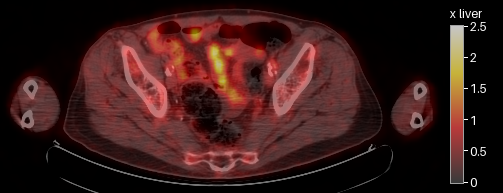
18F-FDG PET/CT, axial view; fused image.
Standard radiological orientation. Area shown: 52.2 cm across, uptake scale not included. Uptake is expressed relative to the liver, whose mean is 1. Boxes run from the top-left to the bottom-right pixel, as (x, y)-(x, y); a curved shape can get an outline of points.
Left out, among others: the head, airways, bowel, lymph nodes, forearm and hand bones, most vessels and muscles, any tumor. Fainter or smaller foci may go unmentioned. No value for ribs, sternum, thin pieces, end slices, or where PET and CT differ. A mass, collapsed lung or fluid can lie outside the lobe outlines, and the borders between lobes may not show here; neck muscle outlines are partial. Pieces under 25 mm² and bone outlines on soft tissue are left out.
Pelvis.
Structures:
- Left iliac artery: (267, 62)-(275, 75)
- Right external iliac artery: (165, 65)-(172, 75)
- Left external iliac vein: (263, 73)-(272, 85)
- Right iliac vein: (166, 76)-(175, 87)
- Left gluteus maximus: outline (343, 113) (350, 116) (350, 123) (344, 131) (309, 142) (268, 163) (260, 161) (262, 154) (306, 122); mean uptake 0.3 times the liver's
- Right gluteus maximus: outline (94, 112) (120, 119) (169, 147) (179, 154) (184, 165) (174, 165) (103, 135) (91, 122) (90, 116); mean uptake 0.3 times the liver's
- Left gluteus medius: (292, 51)-(355, 122); mean uptake 0.3 times the liver's
- Right gluteus medius: outline (96, 52) (102, 55) (102, 74) (106, 83) (148, 124) (149, 129) (126, 114) (102, 113) (90, 104) (87, 96) (86, 65) (89, 56); mean uptake 0.4 times the liver's
- Left gluteus minimus: outline (324, 47) (331, 47) (335, 51) (328, 75) (308, 98) (296, 104) (296, 99) (317, 72) (319, 53); mean uptake 0.3 times the liver's
- Right gluteus minimus: outline (109, 46) (117, 52) (121, 73) (142, 100) (144, 108) (125, 96) (109, 79) (105, 57); mean uptake 0.4 times the liver's
- Left iliopsoas: outline (308, 29) (315, 32) (314, 39) (304, 43) (287, 67) (279, 71) (276, 65) (278, 56); mean uptake 0.4 times the liver's
- Right iliopsoas: outline (127, 36) (134, 38) (147, 53) (161, 60) (162, 73) (159, 79) (146, 69) (135, 51) (125, 42); mean uptake 0.5 times the liver's
- Left ilium: (273, 43)-(314, 115); mean uptake 0.6 times the liver's
- Right ilium: (121, 45)-(166, 117); mean uptake 0.7 times the liver's
- Sacrum: (185, 151)-(257, 171); mean uptake 0.4 times the liver's